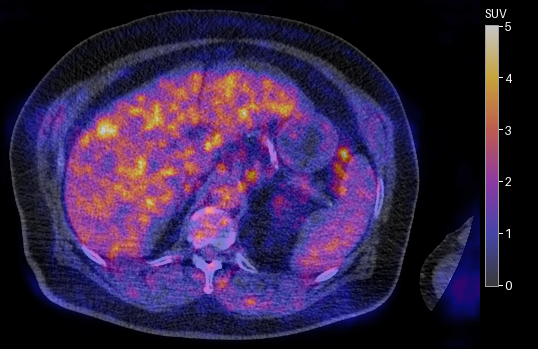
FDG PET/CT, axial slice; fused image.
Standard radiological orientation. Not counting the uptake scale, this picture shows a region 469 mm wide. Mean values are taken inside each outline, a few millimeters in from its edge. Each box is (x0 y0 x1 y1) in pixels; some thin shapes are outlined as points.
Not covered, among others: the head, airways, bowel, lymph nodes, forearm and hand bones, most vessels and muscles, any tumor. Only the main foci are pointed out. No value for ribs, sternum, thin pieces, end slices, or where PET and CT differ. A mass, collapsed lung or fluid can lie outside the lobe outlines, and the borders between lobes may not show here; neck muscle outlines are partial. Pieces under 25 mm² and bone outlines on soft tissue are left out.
Abdomen.
| Structure | Location | Uptake |
|---|---|---|
| left adrenal gland | (254 163 271 183) | - |
| right adrenal gland | (177 175 196 209) | - |
| liver | (65 60 313 256) | SUVmean 2.5 |
| pancreas | (313 183 321 191) and (254 132 259 137) | - |
| spleen | (291 154 375 271) | SUVmean 1.8 |
| stomach | (277 112 338 171) | SUVmean 1.1; within 1 cm of its outline or inside it: peak above SUV 5, the top of the scale |
| aorta | (211 175 242 206) | SUVmean 2.4 |
| inferior vena cava | (185 157 211 174) | SUVmean 2.3 |
| portal and splenic vein | outline 283,170 307,181 309,186 328,198 330,203 325,202 324,199 316,199 311,196 307,188 292,182 285,176 and (177 138 190 148) | - |
| left deep back muscles | (216 269 298 314) | SUVmean 1.4 |
| right deep back muscles | (119 266 202 306) | SUVmean 1.2 |
| vertebrae (parts of two levels) | (192 207 222 220) and (196 235 235 248) and (196 260 221 293) | - |
| right ribs | (82 246 104 263) and (148 255 175 265) | - |
| left ribs | (376 177 382 214) and (235 253 256 271) and (316 267 338 280) | - |